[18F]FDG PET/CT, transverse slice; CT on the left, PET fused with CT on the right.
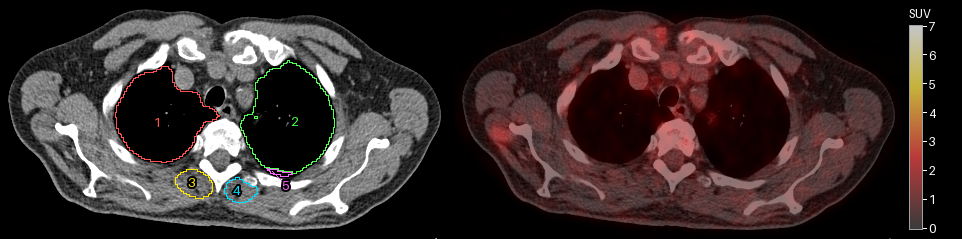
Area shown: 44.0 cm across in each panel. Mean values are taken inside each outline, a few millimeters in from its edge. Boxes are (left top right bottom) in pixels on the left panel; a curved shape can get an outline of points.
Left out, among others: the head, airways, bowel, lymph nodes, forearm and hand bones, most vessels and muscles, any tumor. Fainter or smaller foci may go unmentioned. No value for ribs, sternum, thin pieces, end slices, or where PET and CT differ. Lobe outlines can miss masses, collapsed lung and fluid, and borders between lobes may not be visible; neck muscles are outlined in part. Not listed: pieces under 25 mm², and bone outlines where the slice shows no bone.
Thoracic level.
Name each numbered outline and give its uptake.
1: right upper lobe, SUVmean 0.5
2: left upper lobe, SUVmean 0.4
3: right deep back muscles, SUVmean 0.7
4: left deep back muscles, SUVmean 0.8
5: left lower lobe
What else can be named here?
Left clavicle: (233 45 256 63); SUVmean 1.4
Right clavicle: (177 36 203 59); SUVmean 1.5
Left scapula: outline 374,138 386,139 388,145 371,149 361,171 340,187 339,198 347,206 344,211 338,212 331,203 322,202 307,205 294,214 291,212 301,200 313,198 316,201 355,173; SUVmean 0.8
Right scapula: outline 58,123 76,127 82,154 100,171 134,181 148,196 138,186 104,176 95,180 94,196 85,194 84,190 91,181 91,170 78,154 73,139 56,129
Sternum: (225 30 251 44)
Vertebrae (parts of three levels): (203 119 237 136) and (204 132 239 156) and outline 203,160 206,160 217,172 223,172 229,166 240,168 229,176 218,190 212,177 200,167 and (230 163 239 167) and (244 177 256 185); SUVmean 1.6
Right ribs: (136 46 166 73) and (103 86 120 116) and (194 137 202 149) and (110 140 135 162)
Left ribs: (261 37 291 65) and (317 68 334 96) and (324 138 342 165) and (255 172 308 187)